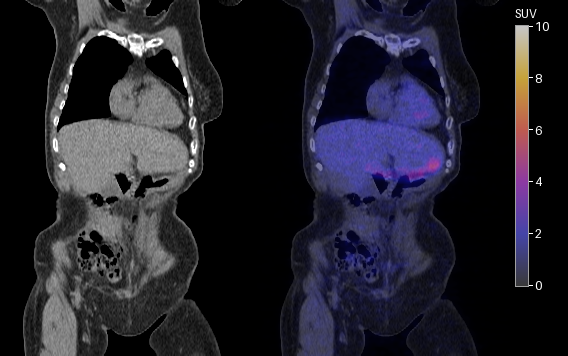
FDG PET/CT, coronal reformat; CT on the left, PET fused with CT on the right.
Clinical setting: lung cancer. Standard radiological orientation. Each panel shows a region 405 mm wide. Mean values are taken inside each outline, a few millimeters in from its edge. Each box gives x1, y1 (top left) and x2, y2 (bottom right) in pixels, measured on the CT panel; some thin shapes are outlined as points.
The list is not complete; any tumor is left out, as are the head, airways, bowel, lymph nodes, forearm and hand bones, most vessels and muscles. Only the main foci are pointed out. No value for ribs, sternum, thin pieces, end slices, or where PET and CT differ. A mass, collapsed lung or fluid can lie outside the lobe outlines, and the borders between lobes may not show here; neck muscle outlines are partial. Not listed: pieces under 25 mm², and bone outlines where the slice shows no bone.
The plane lies in the front part of the trunk.
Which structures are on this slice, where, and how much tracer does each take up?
[{"structure": "gallbladder", "location": "x1=101 y1=185 x2=117 y2=196", "uptake": "mean SUV 1.3, below the liver"}, {"structure": "liver", "location": "x1=57 y1=118 x2=187 y2=194", "uptake": "mean SUV 1.8"}, {"structure": "lower lobe of the right lung", "location": "x1=57 y1=122 x2=65 y2=126"}, {"structure": "middle lobe of the right lung", "location": "x1=59 y1=79 x2=114 y2=121", "uptake": "mean SUV 0.3, well below the liver"}, {"structure": "upper lobe of the left lung", "location": "x1=148 y1=51 x2=186 y2=95", "uptake": "mean SUV 0.3, well below the liver"}, {"structure": "upper lobe of the right lung", "location": "x1=73 y1=37 x2=131 y2=80", "uptake": "mean SUV 0.3, well below the liver"}, {"structure": "stomach with its contents", "location": "x1=132 y1=172 x2=173 y2=196", "uptake": "mean SUV 1.3; in or next to it: SUV up to 4.3 here"}, {"structure": "right atrium", "location": "x1=109 y1=81 x2=136 y2=115", "uptake": "mean SUV 1.2, below the liver"}, {"structure": "right ventricle", "location": "x1=130 y1=79 x2=181 y2=125", "uptake": "mean SUV 1.9, similar to the liver"}, {"structure": "right femoral artery", "location": "x1=75 y1=289 x2=78 y2=303"}, {"structure": "right iliopsoas muscle", "location": "x1=59 y1=275 x2=62 y2=282"}, {"structure": "sternum", "location": "x1=126 y1=34 x2=144 y2=55"}, {"structure": "right ribs", "location": "x1=98 y1=30 x2=109 y2=36 and x1=80 y1=43 x2=84 y2=51 and x1=69 y1=64 x2=72 y2=74 and x1=64 y1=86 x2=67 y2=93 and x1=59 y1=101 x2=64 y2=108 and x1=54 y1=116 x2=58 y2=125 and x1=52 y1=139 x2=56 y2=151 and x1=59 y1=163 x2=64 y2=170"}, {"structure": "left ribs", "location": "x1=173 y1=56 x2=176 y2=66 and x1=183 y1=79 x2=186 y2=87 and x1=189 y1=97 x2=192 y2=106 and x1=189 y1=116 x2=194 y2=128 and x1=191 y1=141 x2=195 y2=153"}]